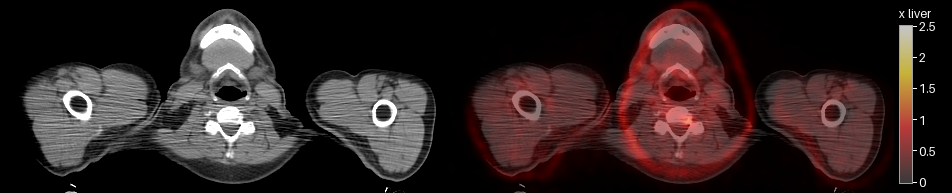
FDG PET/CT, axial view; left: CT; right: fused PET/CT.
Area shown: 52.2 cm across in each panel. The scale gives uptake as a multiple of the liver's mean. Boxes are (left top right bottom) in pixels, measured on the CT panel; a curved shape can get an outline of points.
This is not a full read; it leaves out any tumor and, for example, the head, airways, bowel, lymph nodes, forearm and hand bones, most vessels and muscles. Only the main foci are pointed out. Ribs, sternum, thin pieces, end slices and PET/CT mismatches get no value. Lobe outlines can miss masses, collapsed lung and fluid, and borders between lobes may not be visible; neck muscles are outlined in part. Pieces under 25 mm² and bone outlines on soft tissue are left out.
Level of the middle cervical spine.
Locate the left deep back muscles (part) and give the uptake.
At (237 138 256 157); mean uptake 0.4 times the liver's.
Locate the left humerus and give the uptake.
At (372 99 396 127); mean uptake 0.3 times the liver's.
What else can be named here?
Right humerus: (64 91 91 120); mean uptake 0.3 times the liver's
Cervical vertebrae (parts of two levels): (218 107 240 121) and outline 240,117 242,123 251,122 254,128 252,132 239,135 231,145 219,131 211,133 206,130 206,123 211,121 218,124 221,130 231,137 241,126 239,122 236,122 and (227 151 232 156)
Right deep back muscles (part): (196 138 220 155); mean uptake 0.3 times the liver's